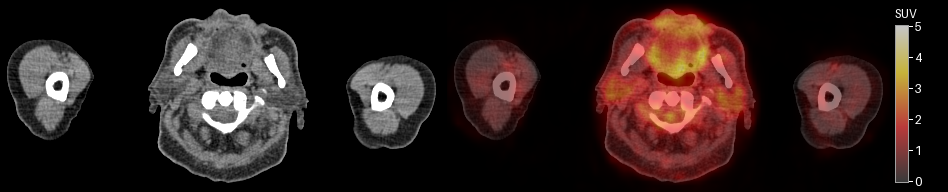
FDG PET/CT, axial view; left: CT; right: fused PET/CT.
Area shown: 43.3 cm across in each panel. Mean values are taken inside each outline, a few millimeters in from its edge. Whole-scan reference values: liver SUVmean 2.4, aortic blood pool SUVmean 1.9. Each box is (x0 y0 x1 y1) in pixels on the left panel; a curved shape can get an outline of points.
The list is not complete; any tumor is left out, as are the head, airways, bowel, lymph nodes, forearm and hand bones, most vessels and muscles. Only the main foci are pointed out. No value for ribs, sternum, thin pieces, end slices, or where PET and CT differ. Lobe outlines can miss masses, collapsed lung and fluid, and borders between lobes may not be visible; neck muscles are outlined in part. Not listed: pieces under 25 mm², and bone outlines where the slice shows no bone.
Level of the upper cervical spine.
[{"structure": "left humerus", "location": "(371 83 393 111)", "uptake": "SUVmean 0.7"}, {"structure": "right humerus", "location": "(46 72 68 101)", "uptake": "SUVmean 0.6"}, {"structure": "cervical vertebrae (parts of two levels)", "location": "(202 91 216 108) and outline 234,91 244,94 245,109 256,104 256,97 264,102 254,105 230,131 223,131 209,124 203,114 212,122 222,125 235,123 240,111 234,105 and (220 92 231 105)"}]
There is a focus of increased uptake at the level of the upper neck, near the midline, in front of the spine (peak SUV 4.0 in this picture), at (226 61 239 74). There is a focus of increased uptake at the level of the upper neck, left of the midline, in front of the spine (peak SUV 3.9 in this picture), at (250 49 258 62).